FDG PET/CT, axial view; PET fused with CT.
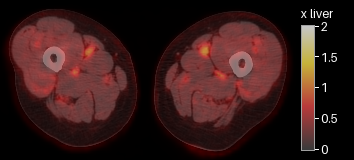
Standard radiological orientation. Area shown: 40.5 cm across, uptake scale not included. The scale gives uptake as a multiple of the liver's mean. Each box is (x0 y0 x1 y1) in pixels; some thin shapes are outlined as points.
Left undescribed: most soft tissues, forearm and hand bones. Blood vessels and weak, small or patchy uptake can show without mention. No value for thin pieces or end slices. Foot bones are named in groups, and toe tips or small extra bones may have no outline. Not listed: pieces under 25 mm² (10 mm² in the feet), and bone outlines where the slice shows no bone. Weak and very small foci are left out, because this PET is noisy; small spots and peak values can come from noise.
Thigh level.
[{"structure": "left femur", "location": "(229 51 252 77)", "uptake": "mean uptake 0.2 times the liver's"}, {"structure": "right femur", "location": "(43 46 64 71)", "uptake": "mean uptake 0.2 times the liver's"}]